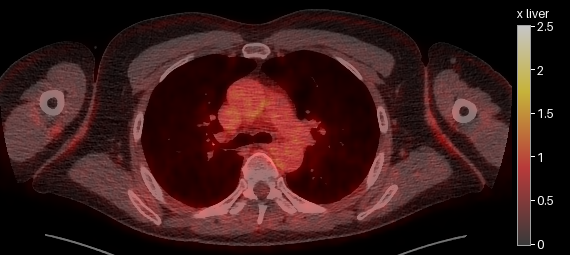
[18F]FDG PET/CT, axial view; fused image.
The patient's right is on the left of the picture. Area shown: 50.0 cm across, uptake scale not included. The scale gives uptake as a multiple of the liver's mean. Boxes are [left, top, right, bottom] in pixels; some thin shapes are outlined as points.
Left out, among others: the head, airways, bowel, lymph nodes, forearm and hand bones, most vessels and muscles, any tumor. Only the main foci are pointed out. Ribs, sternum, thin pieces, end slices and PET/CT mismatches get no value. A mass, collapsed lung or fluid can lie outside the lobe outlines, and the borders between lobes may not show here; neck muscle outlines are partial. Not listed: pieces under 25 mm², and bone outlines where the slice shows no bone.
Chest.
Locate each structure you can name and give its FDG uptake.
Left lower lobe [287, 156, 367, 202]: mean uptake 0.3 times the liver's. Right lower lobe [166, 157, 241, 205]: mean uptake 0.3 times the liver's. The left upper lobe is at [262, 51, 378, 167], mean uptake 0.3 times the liver's. Right upper lobe [143, 54, 254, 189]: mean uptake 0.3 times the liver's. Aorta [229, 79, 266, 116] and [275, 140, 303, 172]: mean uptake 0.9 times the liver's. The pulmonary artery is at [268, 95, 310, 144], mean uptake 0.9 times the liver's. Left deep back muscles, [266, 205, 299, 227], mean uptake 0.5 times the liver's. Right deep back muscles, [224, 205, 256, 228], mean uptake 0.5 times the liver's. Left humerus [452, 99, 476, 122]: mean uptake 0.2 times the liver's. Right humerus, [39, 90, 64, 115], mean uptake 0.2 times the liver's. Left scapula: outline 391,185 395,185 396,190 389,200 364,217 358,218 358,215 371,208. The right scapula is at outline 129,190 159,217 159,223 154,222 136,208 129,197. Sternum at [242, 43, 269, 57]. Vertebrae (parts of two levels), [243, 152, 277, 179] and [244, 183, 256, 198] and [268, 183, 294, 211] and [231, 200, 243, 213] and [258, 205, 265, 222], mean uptake 0.6 times the liver's. The right ribs are at [160, 57, 188, 81] and [134, 114, 142, 141] and [141, 168, 163, 202] and outline 242,179 245,188 226,212 203,217 195,214 226,199 236,190. The left ribs are at [337, 58, 362, 79] and [377, 106, 387, 131] and [368, 154, 382, 188] and outline 279,178 292,193 323,207 324,212 298,210 278,187.